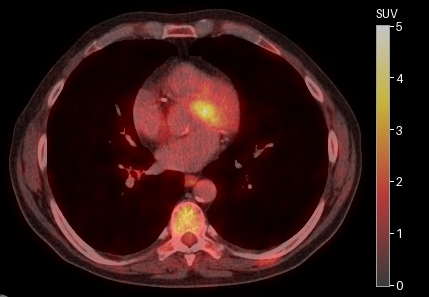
18F-FDG PET/CT, axial slice; fused image.
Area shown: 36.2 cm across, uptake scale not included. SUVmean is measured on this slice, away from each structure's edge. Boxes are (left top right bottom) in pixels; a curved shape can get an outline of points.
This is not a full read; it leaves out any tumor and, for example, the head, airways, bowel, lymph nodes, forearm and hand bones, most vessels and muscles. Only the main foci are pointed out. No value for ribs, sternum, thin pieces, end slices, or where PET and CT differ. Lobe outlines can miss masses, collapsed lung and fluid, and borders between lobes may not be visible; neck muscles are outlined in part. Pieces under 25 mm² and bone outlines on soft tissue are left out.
Thoracic level.
Outlined structures:
- Left lower lobe: (204 98 327 248); SUVmean 0.3
- Right lower lobe: (48 152 183 254); SUVmean 0.4
- Right middle lobe: (48 41 176 160); SUVmean 0.3
- Left upper lobe: (190 36 310 148); SUVmean 0.2
- Myocardium: (190 76 244 134); SUVmean 1.7
- Left atrium: (157 124 219 171); SUVmean 1.2
- Right atrium: (130 87 163 138); SUVmean 1.2
- Left ventricle: (191 98 227 129)
- Right ventricle: (159 61 213 100); SUVmean 1.1
- Aorta: (167 104 190 134) and (193 179 216 202); SUVmean 1.3
- Left deep back muscles: (196 255 239 272); SUVmean 0.9
- Right deep back muscles: (142 255 184 274); SUVmean 0.9
- Sternum: (162 25 196 37)
- Vertebrae (parts of two levels): (157 203 221 259) and (185 253 193 263); SUVmean 2.5
- Right ribs: (48 81 62 106) and (39 136 46 171) and outline 51,201 73,232 94,252 117,263 136,260 113,265 90,259 62,231 54,217 and (160 229 168 239)
- Left ribs: (260 38 280 54) and (305 78 323 102) and (328 132 336 162) and outline 322,203 320,215 310,231 284,254 253,259 230,250 256,255 281,246 304,228 and (208 227 216 238)